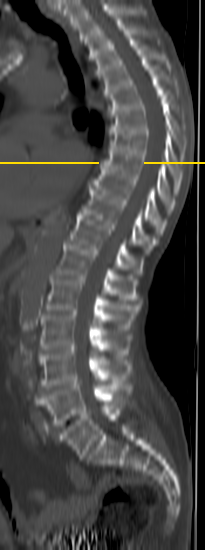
The yellow line on this side view shows where the following axial slice lies.
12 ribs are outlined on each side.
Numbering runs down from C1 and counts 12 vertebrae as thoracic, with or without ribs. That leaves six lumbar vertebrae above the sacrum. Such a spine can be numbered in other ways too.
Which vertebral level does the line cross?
The line crosses the T9 vertebral body.
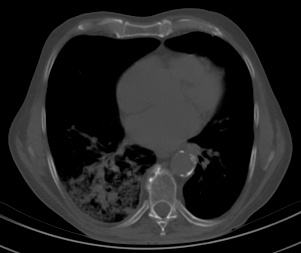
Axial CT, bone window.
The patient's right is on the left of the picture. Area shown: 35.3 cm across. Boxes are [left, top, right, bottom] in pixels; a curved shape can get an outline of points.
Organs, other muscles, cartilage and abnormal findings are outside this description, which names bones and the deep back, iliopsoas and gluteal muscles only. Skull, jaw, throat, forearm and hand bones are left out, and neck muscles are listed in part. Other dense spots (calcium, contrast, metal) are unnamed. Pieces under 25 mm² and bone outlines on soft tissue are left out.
On this slice:
Part of T8: [157, 221, 167, 230]
T9 vertebra: [147, 169, 177, 219]
Sternum: [120, 22, 164, 36]
Left deep back muscles: [168, 222, 198, 236]
Right deep back muscles: [126, 221, 157, 237]
Right ribs: [45, 55, 54, 80] and [42, 110, 45, 132] and [48, 155, 61, 193] and [118, 200, 148, 226]
Left ribs: [243, 55, 254, 78] and [254, 104, 258, 126] and [249, 147, 255, 179] and outline 178,202 194,217 204,221 217,222 212,225 198,225 189,221 178,211 176,206